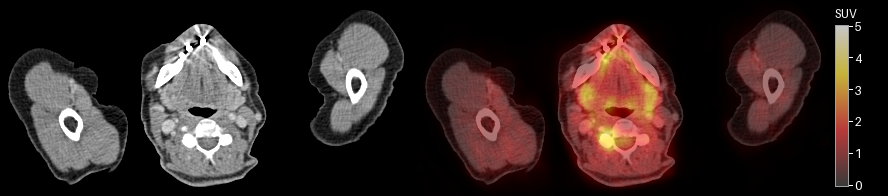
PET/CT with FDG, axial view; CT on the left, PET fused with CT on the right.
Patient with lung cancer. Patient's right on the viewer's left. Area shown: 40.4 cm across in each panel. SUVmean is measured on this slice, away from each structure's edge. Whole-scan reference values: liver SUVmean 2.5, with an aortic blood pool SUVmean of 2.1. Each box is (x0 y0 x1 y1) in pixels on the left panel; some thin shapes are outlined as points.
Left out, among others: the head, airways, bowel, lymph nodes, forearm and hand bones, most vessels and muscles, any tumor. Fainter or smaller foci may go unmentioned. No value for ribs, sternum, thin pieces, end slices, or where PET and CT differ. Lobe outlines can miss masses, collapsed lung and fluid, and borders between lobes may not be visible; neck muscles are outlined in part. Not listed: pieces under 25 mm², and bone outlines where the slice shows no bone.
Level of the middle cervical spine.
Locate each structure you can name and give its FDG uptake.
On this slice:
- Left humerus: (346 68 366 103); mean SUV 0.6
- Right humerus: (59 108 82 140); mean SUV 0.9
- Cervical vertebrae (parts of two levels): (197 119 214 133) and outline 217,126 219,126 220,135 228,134 231,141 228,144 220,144 212,152 211,158 207,158 206,154 196,145 184,144 184,136 188,134 196,140 196,144 200,148 206,151 216,148 220,142 220,136 213,135 and (197 128 202 136)
Focal uptake at the level of the middle of the neck, right of the midline, next to the spine, at (182 129 197 140): SUV up to 3.9 here. There is a focus of increased uptake at the level of the middle of the neck, over 4 cm in front of the spine (SUV up to 3.7 here), at (187 56 192 63). Uptake next to a vertebra can come from degenerative change or muscle, though infection, inflammation or a tumor can look alike.